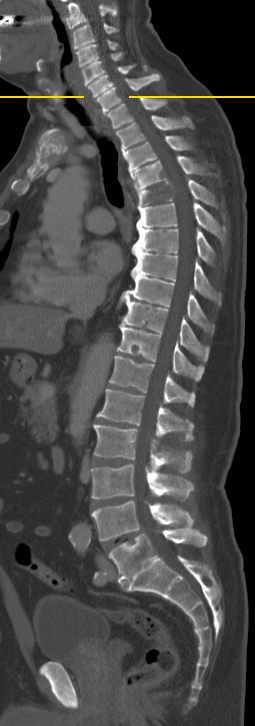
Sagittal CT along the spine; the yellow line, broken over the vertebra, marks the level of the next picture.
Level: C7.
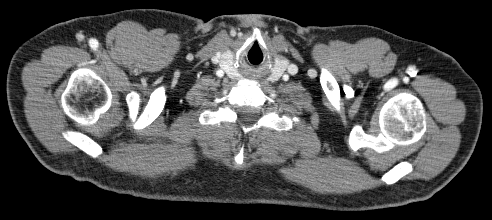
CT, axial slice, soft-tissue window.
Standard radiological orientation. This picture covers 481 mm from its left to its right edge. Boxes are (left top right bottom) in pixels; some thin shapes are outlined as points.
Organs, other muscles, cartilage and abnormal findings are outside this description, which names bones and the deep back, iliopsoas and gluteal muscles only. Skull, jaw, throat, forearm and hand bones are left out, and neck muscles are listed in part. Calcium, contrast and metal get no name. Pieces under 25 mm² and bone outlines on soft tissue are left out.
Part of C6 at (238 80 255 86). C7 vertebra: (213 88 272 105). Part of T1: (259 113 292 130) and (199 110 235 124) and (236 153 241 162). Left clavicle: (319 68 338 109). Right clavicle: (130 85 166 129). The left humerus is at (379 93 425 146). The right humerus is at (62 68 111 124). The left scapula is at (349 125 396 152) and (383 162 411 183). The right scapula is at (65 132 100 157) and (126 93 139 125). The left deep back muscles (part) are at (252 128 285 160). The right deep back muscles (part) are at (206 124 237 156).